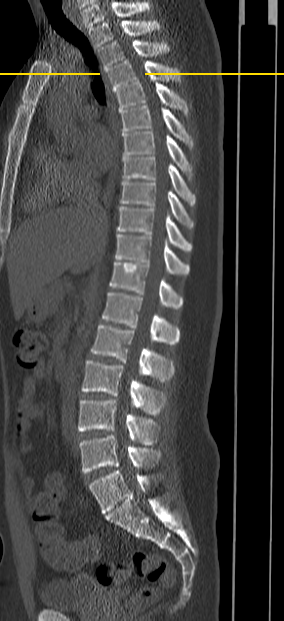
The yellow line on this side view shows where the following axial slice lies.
Level: T4.
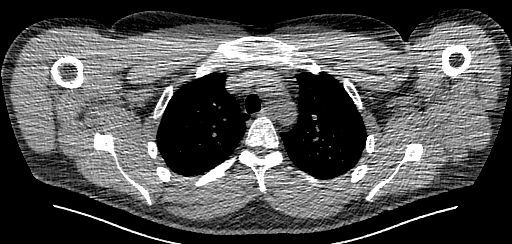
Axial CT, soft-tissue window.
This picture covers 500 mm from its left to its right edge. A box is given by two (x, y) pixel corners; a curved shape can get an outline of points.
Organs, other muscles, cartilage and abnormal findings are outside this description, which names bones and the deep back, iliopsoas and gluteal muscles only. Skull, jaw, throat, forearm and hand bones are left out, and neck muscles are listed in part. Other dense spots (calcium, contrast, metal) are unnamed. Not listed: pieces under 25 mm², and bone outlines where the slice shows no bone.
[{"structure": "T4", "location": "(246, 117)-(277, 147) and outline (241, 154) (253, 154) (258, 159) (274, 158) (279, 154) (279, 163) (263, 171) (262, 181) (265, 189) (260, 189) (255, 171) (240, 160)"}, {"structure": "part of T5", "location": "(269, 153)-(279, 157)"}, {"structure": "left rib 2", "location": "(345, 82)-(360, 107)"}, {"structure": "left rib 3", "location": "(366, 136)-(373, 152)"}, {"structure": "left rib 4", "location": "(352, 165)-(365, 181)"}, {"structure": "left rib 5", "location": "(301, 173)-(316, 184)"}, {"structure": "right rib 1", "location": "(195, 67)-(209, 76)"}, {"structure": "right rib 2", "location": "(154, 87)-(171, 116)"}, {"structure": "right rib 3", "location": "(149, 142)-(156, 158)"}, {"structure": "right rib 4", "location": "(157, 168)-(170, 181)"}, {"structure": "right rib 5", "location": "outline (232, 158) (235, 160) (225, 170) (225, 174) (195, 186) (195, 182) (199, 178)"}, {"structure": "sternum", "location": "(224, 37)-(294, 62)"}, {"structure": "left humerus", "location": "(442, 45)-(471, 75)"}, {"structure": "right humerus", "location": "(51, 56)-(82, 88)"}, {"structure": "left scapula", "location": "outline (411, 143) (421, 145) (422, 153) (419, 159) (401, 164) (393, 176) (371, 198) (368, 198) (374, 187) (387, 179) (399, 166)"}, {"structure": "right scapula", "location": "outline (96, 133) (111, 136) (120, 168) (146, 191) (149, 202) (122, 173) (115, 158) (108, 151) (95, 147)"}, {"structure": "left paraspinal muscles", "location": "(266, 168)-(299, 197)"}, {"structure": "right paraspinal muscles", "location": "(221, 167)-(254, 197)"}]